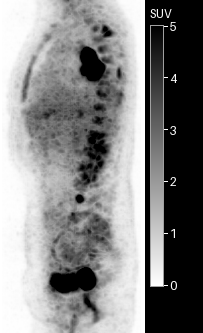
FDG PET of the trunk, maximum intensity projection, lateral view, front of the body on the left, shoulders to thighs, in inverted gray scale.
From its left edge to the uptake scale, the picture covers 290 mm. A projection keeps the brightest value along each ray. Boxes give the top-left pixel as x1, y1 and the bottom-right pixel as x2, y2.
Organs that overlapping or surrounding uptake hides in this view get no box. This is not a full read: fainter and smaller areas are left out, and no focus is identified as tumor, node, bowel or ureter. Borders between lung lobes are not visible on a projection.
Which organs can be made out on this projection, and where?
| Structure | Location | Uptake |
|---|---|---|
| urinary bladder | x1=47 y1=271 x2=88 y2=299 | peak above SUV 5, the top of the scale |
| kidney region | x1=76 y1=122 x2=112 y2=191 | peak above SUV 5, the top of the scale |
Increased uptake at the level of the chest covers x1=78 y1=43 x2=107 y2=84 (peak above SUV 5, the top of the scale). There is a focus of increased uptake at the level of the pelvis (peak above SUV 5, the top of the scale), at x1=76 y1=267 x2=97 y2=291. A focus of increased uptake lies at the level of the abdomen, at x1=75 y1=194 x2=84 y2=203; peak above SUV 5, the top of the scale. Focal uptake at the level of the chest, at x1=101 y1=25 x2=113 y2=37: peak above SUV 5, the top of the scale. Focal uptake at the level of the chest, at x1=117 y1=67 x2=121 y2=80: peak SUV 4.8 in this picture.
Further areas of uptake project over the abdomen or pelvis at x1=83 y1=293 x2=96 y2=312; peak above SUV 5, the top of the scale.